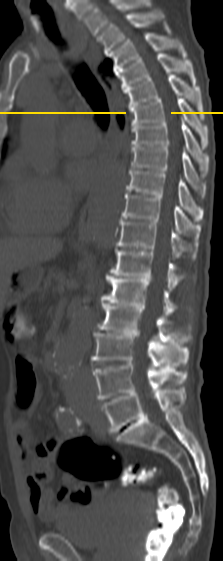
The yellow line on this side view shows where the following axial slice lies.
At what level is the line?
Level: T6.
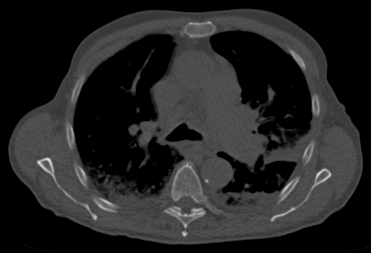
CT, axial slice, bone window.
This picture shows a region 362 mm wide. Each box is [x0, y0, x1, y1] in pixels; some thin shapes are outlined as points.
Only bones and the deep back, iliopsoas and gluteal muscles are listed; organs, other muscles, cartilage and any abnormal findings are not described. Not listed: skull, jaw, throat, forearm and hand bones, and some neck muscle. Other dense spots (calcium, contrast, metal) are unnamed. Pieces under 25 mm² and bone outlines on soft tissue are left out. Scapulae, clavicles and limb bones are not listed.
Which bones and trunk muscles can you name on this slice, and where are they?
T6 vertebra: [172, 162, 203, 202] and [163, 208, 205, 227]. Part of T7 at [192, 208, 202, 210]. Left 3rd rib at [291, 51, 305, 70]. Left 4th rib: [312, 96, 319, 116]. Left 5th rib at [303, 142, 313, 165]. The left 6th rib is at [277, 177, 297, 204]. Left 7th rib at [204, 199, 219, 213]. The right 3rd rib is at [70, 77, 83, 104]. The right 4th rib is at [67, 123, 74, 150]. Right 5th rib: [75, 165, 86, 187]. Right 6th rib at [93, 197, 117, 212]. Sternum: [183, 21, 216, 37]. The left deep back muscles are at [190, 217, 223, 235]. Right deep back muscles: [147, 216, 180, 233].